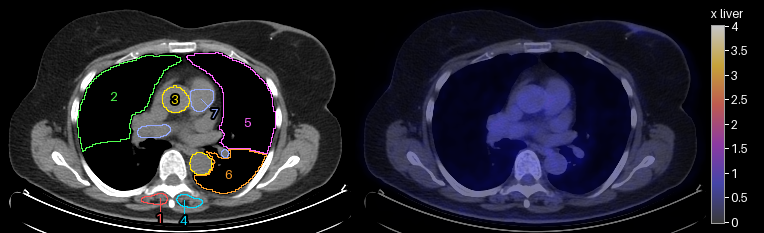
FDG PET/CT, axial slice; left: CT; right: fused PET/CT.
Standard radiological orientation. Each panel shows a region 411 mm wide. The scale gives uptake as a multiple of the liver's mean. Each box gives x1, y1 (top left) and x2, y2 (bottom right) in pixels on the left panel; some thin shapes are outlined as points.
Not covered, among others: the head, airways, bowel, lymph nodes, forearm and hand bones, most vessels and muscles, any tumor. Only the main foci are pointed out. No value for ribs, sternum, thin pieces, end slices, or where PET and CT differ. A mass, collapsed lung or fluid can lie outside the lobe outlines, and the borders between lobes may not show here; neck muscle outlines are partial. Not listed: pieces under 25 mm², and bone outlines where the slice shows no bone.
Thoracic level.
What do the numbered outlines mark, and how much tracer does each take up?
1: right deep back muscles
2: right upper lobe, mean uptake 0.2 times the liver's
3: aorta, mean uptake 0.7 times the liver's
4: left deep back muscles, mean uptake 0.3 times the liver's
5: left upper lobe, mean uptake 0.2 times the liver's
6: left lower lobe, mean uptake 0.3 times the liver's
7: pulmonary artery, mean uptake 0.7 times the liver's
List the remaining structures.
Right lower lobe: x1=84 y1=139 x2=170 y2=189; mean uptake 0.3 times the liver's
Right ventricular outflow tract at its junction with the pulmonary artery: x1=190 y1=78 x2=212 y2=89
Left scapula: x1=257 y1=156 x2=298 y2=188
Right scapula: outline 54,152 59,153 80,178 89,184 87,185 80,181 65,165 55,162 52,157
Sternum: x1=168 y1=43 x2=196 y2=52
Vertebrae (parts of two levels): x1=160 y1=150 x2=185 y2=179 and x1=145 y1=185 x2=196 y2=196 and x1=169 y1=199 x2=173 y2=206; mean uptake 0.7 times the liver's
Right ribs: x1=117 y1=55 x2=130 y2=63 and x1=80 y1=73 x2=94 y2=90 and x1=71 y1=101 x2=77 y2=121 and outline 84,166 103,184 114,190 144,189 138,194 128,196 108,194 95,184
Left ribs: x1=237 y1=56 x2=247 y2=63 and x1=267 y1=79 x2=276 y2=96 and x1=276 y1=109 x2=281 y2=127 and outline 270,153 272,153 270,161 260,178 244,194 235,197 254,178